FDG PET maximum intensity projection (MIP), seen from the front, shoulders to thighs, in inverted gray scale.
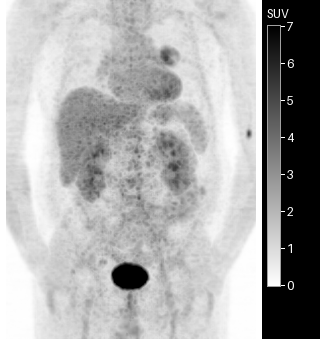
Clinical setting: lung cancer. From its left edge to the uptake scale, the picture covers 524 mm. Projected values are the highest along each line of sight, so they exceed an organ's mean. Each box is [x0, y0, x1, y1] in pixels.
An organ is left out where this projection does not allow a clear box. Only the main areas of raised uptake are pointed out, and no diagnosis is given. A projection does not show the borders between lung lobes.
The heart is at [105, 59, 182, 110], peak SUV 4.8 in this picture. Liver, [54, 88, 150, 192], projected value about SUV 3.0. Spleen, [163, 98, 209, 156], projected value about SUV 1.9. The left kidney is at [153, 130, 192, 197], peak SUV 5.4 in this picture. Right kidney [74, 133, 112, 204]: peak SUV 5.4 in this picture. The urinary bladder is at [110, 260, 150, 291], peak above SUV 7, the top of the scale.
A focus of increased uptake lies in the left lung field, in or next to the left lower lobe, at [159, 49, 173, 65]; peak SUV 5.2 in this picture.